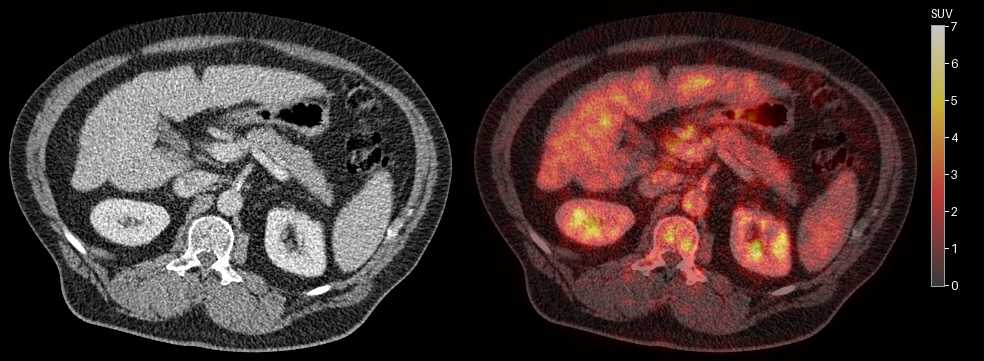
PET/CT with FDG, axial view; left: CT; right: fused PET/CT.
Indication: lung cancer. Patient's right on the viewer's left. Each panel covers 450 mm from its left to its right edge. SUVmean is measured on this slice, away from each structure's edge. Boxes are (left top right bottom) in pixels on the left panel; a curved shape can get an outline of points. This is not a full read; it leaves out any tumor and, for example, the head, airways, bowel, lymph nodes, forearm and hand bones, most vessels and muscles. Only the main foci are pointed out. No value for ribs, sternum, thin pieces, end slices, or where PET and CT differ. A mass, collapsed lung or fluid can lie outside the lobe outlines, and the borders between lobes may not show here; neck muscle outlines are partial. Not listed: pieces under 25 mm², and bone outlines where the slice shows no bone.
The slice passes through the abdomen.
On this slice:
- Gallbladder: (158 118 183 151); SUVmean 1.5
- Left kidney: (264 207 325 275); SUVmean 2.9
- Right kidney: (90 198 169 245); SUVmean 3.1
- Liver: (72 64 323 191); SUVmean 2.2 outside the focus
- Pancreas: outline 261,127 271,127 290,144 303,147 311,155 331,190 329,203 324,203 292,177 282,161 276,161 263,151 243,151 236,143 250,130; SUVmean 1.9
- Spleen: (332 175 392 271); SUVmean 1.7
- Stomach: (230 99 328 137); SUVmean 1.6; in or next to it: peak SUV 4.2 in this picture
- Aorta: (216 190 242 215); SUVmean 2.7
- Inferior vena cava: (173 170 208 197); SUVmean 1.9
- Portal and splenic vein: (209 142 242 161) and (253 152 288 180); SUVmean 2.4
- Left deep back muscles: (206 279 280 331); SUVmean 0.8
- Right deep back muscles: (113 273 197 317); SUVmean 0.7
- Left psoas: (236 235 245 262)
- Right psoas: (173 230 180 249)
- Vertebra: (167 216 240 285); SUVmean 2.9
- Right rib: (64 227 83 251)
- Left ribs: (388 230 395 239) and (309 286 329 294)
Increased uptake in or close to the left kidney lies at (285 241 295 258) and (308 232 321 254); brightest of these: peak SUV 5.9 in this picture. Increased uptake in or close to the right kidney lies at (107 209 133 236); peak SUV 6.2 in this picture.
A focus of increased uptake lies in the liver, at (230 79 243 85); peak SUV 4.4 in this picture.